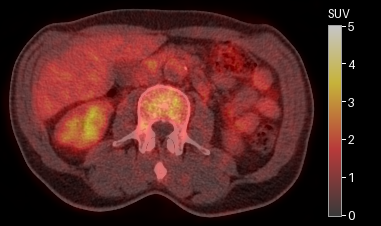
PET/CT with FDG, transverse slice; fused image.
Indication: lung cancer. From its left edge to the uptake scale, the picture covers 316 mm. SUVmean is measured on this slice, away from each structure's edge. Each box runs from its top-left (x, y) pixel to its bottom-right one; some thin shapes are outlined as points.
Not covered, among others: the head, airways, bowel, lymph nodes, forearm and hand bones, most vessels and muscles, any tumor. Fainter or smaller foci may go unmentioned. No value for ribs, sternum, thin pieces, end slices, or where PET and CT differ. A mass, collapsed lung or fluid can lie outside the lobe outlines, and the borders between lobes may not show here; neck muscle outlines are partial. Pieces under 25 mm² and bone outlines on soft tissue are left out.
The slice passes through the abdomen.
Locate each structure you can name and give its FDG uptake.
| Structure | Location | Uptake |
|---|---|---|
| gallbladder | (114, 58) to (135, 83) | SUVmean about 1.1, below the liver |
| left kidney | (222, 130) to (241, 152) | - |
| right kidney | (54, 100) to (112, 148) | SUVmean about 2.5, above the liver |
| liver | (35, 32) to (164, 117) | SUVmean about 1.6 |
| aorta | (164, 58) to (186, 80) | SUVmean about 1.6, similar to the liver |
| inferior vena cava | (139, 69) to (160, 83) | SUVmean about 1.5, similar to the liver |
| left deep back muscles | (168, 152) to (224, 199) | SUVmean about 0.6 |
| right deep back muscles | (91, 149) to (152, 193) | SUVmean about 0.6 |
| left psoas | (191, 98) to (212, 142) | SUVmean about 0.9 |
| right psoas | (113, 95) to (132, 134) | SUVmean about 1.0 |
| vertebrae (parts of two levels) | outline (156, 84) (174, 87) (186, 95) (189, 101) (186, 134) (209, 150) (209, 154) (204, 154) (189, 142) (183, 144) (180, 154) (176, 154) (175, 141) (168, 136) (175, 127) (167, 120) (155, 120) (150, 124) (154, 136) (147, 140) (144, 151) (139, 149) (138, 140) (132, 137) (120, 145) (113, 145) (136, 128) (139, 98) (148, 87) and (147, 138) to (154, 149) and (168, 140) to (172, 151) and (155, 163) to (166, 177) | SUVmean about 2.2 |